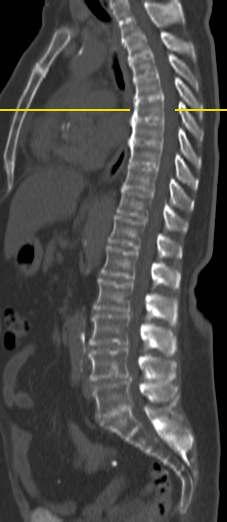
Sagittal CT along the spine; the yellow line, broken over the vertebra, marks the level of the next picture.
Level: T7.
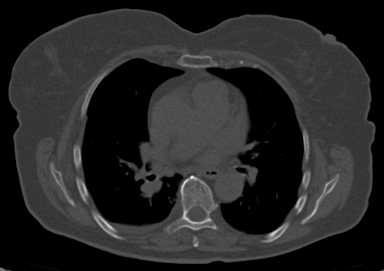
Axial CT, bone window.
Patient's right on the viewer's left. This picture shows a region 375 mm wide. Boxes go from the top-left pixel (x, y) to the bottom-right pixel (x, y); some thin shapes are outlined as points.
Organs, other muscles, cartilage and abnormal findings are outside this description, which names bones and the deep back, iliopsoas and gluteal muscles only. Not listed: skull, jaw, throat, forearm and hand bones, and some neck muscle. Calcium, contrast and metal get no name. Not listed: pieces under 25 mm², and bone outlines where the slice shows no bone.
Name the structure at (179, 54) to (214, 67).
Sternum.
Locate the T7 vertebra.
At (167, 176) to (220, 234).
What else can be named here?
Left 6th rib: (295, 196) to (305, 214)
Left 4th rib: (302, 130) to (308, 160)
Right 5th rib: (73, 145) to (80, 169)
Right 6th rib: (78, 179) to (87, 203)
Left 7th rib: (261, 224) to (288, 241)
Left deep back muscles: (201, 230) to (231, 246)
Left 5th rib: (302, 171) to (309, 189)
Right scapula: (51, 165) to (73, 204)
Part of T6: (193, 236) to (197, 246)
Right deep back muscles: (158, 228) to (191, 246)
Right 4th rib: (81, 73) to (104, 117)
Right 7th rib: (93, 213) to (123, 238)
Left scapula: outline (336, 175) (338, 179) (333, 188) (321, 200) (314, 214) (305, 222) (302, 222) (314, 208) (325, 184)